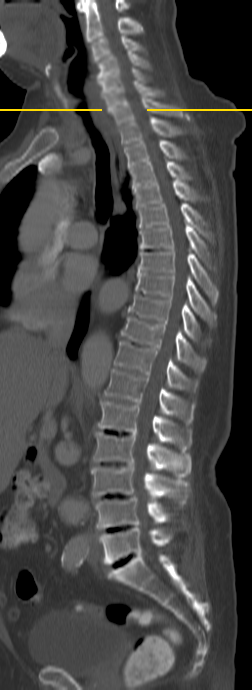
The yellow line on this side view shows where the following axial slice lies.
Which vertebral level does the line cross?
The line crosses the C7 vertebral body.
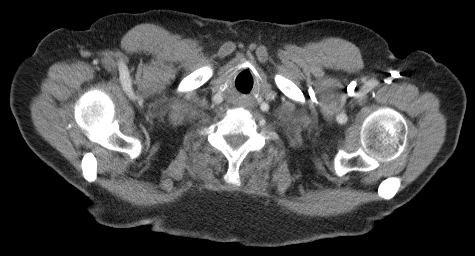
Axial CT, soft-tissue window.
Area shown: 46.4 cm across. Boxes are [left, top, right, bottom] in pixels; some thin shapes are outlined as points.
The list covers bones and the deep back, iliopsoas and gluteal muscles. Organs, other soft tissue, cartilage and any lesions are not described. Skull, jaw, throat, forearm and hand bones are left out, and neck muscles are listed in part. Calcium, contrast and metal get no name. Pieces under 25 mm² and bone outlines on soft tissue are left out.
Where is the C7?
Outline 228,113 250,114 257,133 272,131 276,134 276,138 265,138 258,149 247,151 238,165 238,183 225,180 230,161 210,143 207,133 199,132 200,128 218,124.
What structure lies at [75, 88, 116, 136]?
Right humerus.
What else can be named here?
Left humerus: [360, 108, 407, 162]
Left scapula: [334, 147, 380, 175] and [378, 177, 400, 198]
Right paraspinal muscles (part): [193, 148, 222, 181]
Part of C6: [228, 108, 249, 113]
Right clavicle: [178, 66, 212, 91]
Left paraspinal muscles (part): [240, 155, 269, 187]
Right scapula: [89, 120, 141, 157] and [81, 153, 96, 180]
Left clavicle: [275, 75, 303, 102]